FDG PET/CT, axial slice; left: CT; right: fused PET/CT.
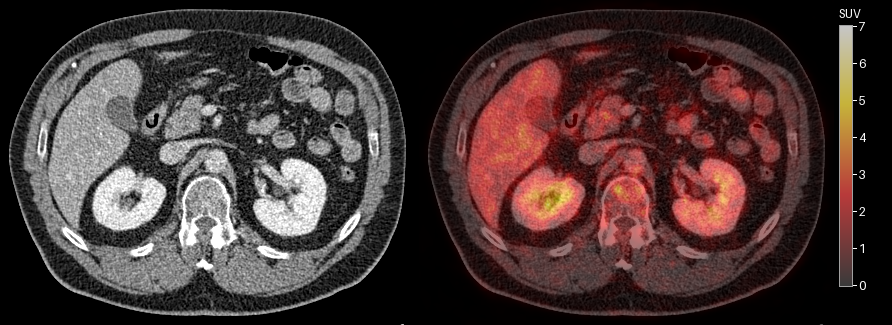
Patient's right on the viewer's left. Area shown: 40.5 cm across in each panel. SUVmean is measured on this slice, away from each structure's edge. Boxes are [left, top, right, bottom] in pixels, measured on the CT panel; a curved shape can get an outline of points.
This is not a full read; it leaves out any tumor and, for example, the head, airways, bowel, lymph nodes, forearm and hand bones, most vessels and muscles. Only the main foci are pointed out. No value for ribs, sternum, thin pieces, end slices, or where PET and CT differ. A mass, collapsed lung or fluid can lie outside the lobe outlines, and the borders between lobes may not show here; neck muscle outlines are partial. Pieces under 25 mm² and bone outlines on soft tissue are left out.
The slice passes through the abdomen.
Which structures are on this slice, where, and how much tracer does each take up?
| Structure | Location | Uptake |
|---|---|---|
| gallbladder | [105, 95, 136, 130] | SUVmean 2.0, below the liver |
| left kidney | [253, 158, 326, 234] | SUVmean 2.7, similar to the liver |
| right kidney | [93, 166, 166, 230] | SUVmean 2.7, similar to the liver |
| liver | [48, 58, 141, 227] and [159, 52, 184, 59] | SUVmean 2.4 |
| pancreas | [165, 95, 203, 137] | SUVmean 2.0, below the liver |
| stomach | [193, 77, 207, 87] | - |
| aorta | [205, 149, 227, 171] | SUVmean 1.8, below the liver |
| inferior vena cava | [160, 141, 189, 163] | SUVmean 1.2, below the liver |
| left deep back muscles | [214, 245, 306, 291] | SUVmean 0.6 |
| right deep back muscles | [105, 243, 196, 288] | SUVmean 0.5 |
| vertebrae (parts of two levels) | [179, 175, 238, 247] and [211, 235, 219, 247] and [197, 260, 210, 268] | SUVmean 2.1 |
| right ribs | [37, 128, 46, 154] and [62, 228, 87, 250] and [130, 245, 152, 256] | - |
| left ribs | [368, 134, 378, 154] and [341, 212, 360, 239] and [259, 246, 290, 257] | - |
Increased uptake in or close to the right kidney lies at [125, 190, 151, 212]; peak SUV 5.5 in this picture.